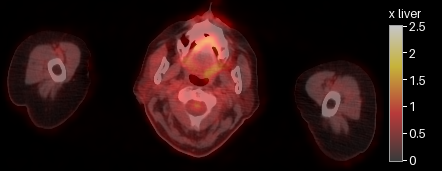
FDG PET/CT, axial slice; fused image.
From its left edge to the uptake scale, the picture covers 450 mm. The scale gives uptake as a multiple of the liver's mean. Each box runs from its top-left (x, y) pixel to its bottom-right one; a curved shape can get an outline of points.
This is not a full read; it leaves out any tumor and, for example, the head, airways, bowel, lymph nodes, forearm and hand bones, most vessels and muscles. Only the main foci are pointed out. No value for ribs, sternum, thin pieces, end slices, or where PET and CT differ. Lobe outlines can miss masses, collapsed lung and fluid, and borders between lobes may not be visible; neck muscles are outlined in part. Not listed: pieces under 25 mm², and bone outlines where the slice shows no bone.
Level of the upper cervical spine.
Left humerus, (323, 90) to (340, 115), mean uptake 0.2 times the liver's. Right humerus (48, 57) to (65, 80): mean uptake 0.3 times the liver's. Cervical vertebrae (parts of two levels): (178, 87) to (190, 101) and (188, 89) to (205, 100) and (204, 94) to (215, 107) and (191, 108) to (209, 129).